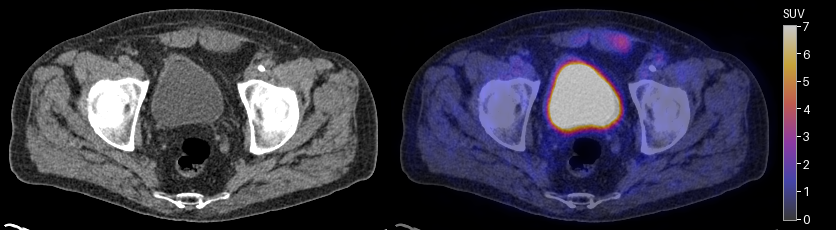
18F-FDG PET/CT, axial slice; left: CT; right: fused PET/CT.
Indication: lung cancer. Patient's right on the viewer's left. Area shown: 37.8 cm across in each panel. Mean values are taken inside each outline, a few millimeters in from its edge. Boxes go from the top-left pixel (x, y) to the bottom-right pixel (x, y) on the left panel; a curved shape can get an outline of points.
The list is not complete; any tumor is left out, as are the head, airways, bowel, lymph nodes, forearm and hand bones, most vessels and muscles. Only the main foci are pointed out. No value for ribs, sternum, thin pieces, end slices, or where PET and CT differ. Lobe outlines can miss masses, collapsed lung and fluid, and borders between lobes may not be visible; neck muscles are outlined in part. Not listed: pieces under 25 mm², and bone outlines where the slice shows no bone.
Pelvic level.
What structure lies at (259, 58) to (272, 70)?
Left external iliac or femoral artery.
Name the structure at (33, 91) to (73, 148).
Right gluteus medius, SUVmean 0.8.
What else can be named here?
Urinary bladder: (151, 56) to (223, 126); peak above SUV 7, the top of the scale
Right external iliac or femoral artery: (119, 55) to (130, 65)
Right external iliac or femoral vein: (130, 63) to (143, 77)
Left iliopsoas: (264, 60) to (317, 84); SUVmean 1.0
Sacrum: (154, 192) to (229, 208); SUVmean 0.5
Right gluteus maximus: outline (34, 138) (51, 148) (83, 152) (116, 166) (135, 178) (155, 198) (155, 202) (144, 204) (86, 179) (37, 167) (31, 157); SUVmean 0.6
Right femur: (96, 94) to (124, 122); SUVmean 0.7
Left gluteus minimus: outline (321, 88) (330, 91) (323, 119) (303, 144) (285, 150) (313, 107) (314, 95); SUVmean 0.7
Left femur: (261, 98) to (285, 122); SUVmean 0.8
Right ilium and acetabulum: (88, 77) to (149, 150); SUVmean 0.9
Left external iliac or femoral vein: (244, 65) to (258, 79)
Left ilium and acetabulum: (237, 78) to (298, 154); SUVmean 0.9
Left gluteus maximus: (233, 151) to (349, 205); SUVmean 0.7
Left gluteus medius: (302, 94) to (352, 157); SUVmean 0.7
Right iliopsoas: (74, 54) to (127, 77); SUVmean 1.0
Right gluteus minimus: outline (62, 85) (67, 88) (72, 107) (86, 120) (98, 139) (80, 134) (59, 113) (56, 98); SUVmean 0.9